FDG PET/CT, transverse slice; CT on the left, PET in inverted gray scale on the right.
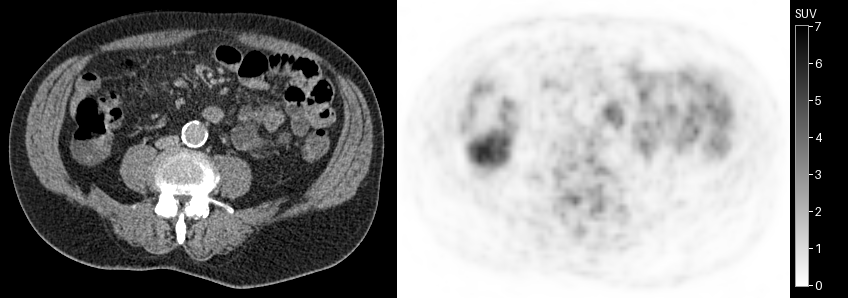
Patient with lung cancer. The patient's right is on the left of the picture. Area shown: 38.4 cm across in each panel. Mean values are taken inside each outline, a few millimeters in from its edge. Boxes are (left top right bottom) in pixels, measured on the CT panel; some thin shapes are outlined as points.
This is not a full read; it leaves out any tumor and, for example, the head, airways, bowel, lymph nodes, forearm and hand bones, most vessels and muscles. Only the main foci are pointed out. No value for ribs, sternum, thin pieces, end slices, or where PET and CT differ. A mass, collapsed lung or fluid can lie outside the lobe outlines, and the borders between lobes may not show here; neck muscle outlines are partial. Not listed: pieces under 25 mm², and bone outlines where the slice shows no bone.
Abdomen.
The aorta is at (181 121 206 146), SUVmean 1.6. Inferior vena cava at (155 136 177 147). The left deep back muscles are at (189 212 246 257), SUVmean 0.8. Right deep back muscles (115 209 173 251): SUVmean 0.7. Left psoas (217 156 250 197): SUVmean 0.7. Right psoas (121 145 154 191): SUVmean 0.8. Vertebrae (parts of two levels), outline 196,163 212,170 214,186 206,196 229,206 232,212 210,202 207,204 209,212 204,217 201,207 190,203 191,194 173,194 174,202 165,203 163,211 158,214 155,207 162,192 156,183 198,184 202,180 202,169 and (162 204 175 216) and (185 204 201 216) and (175 217 184 242), SUVmean 2.3.
Further areas of uptake in the abdomen or pelvis: (74 137 109 162); peak SUV 5.7 in this picture.